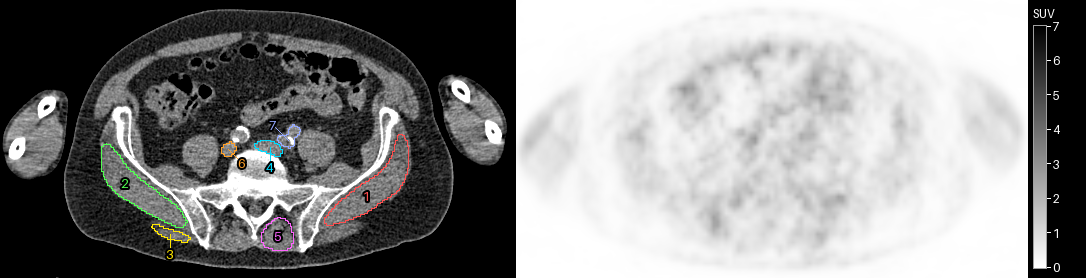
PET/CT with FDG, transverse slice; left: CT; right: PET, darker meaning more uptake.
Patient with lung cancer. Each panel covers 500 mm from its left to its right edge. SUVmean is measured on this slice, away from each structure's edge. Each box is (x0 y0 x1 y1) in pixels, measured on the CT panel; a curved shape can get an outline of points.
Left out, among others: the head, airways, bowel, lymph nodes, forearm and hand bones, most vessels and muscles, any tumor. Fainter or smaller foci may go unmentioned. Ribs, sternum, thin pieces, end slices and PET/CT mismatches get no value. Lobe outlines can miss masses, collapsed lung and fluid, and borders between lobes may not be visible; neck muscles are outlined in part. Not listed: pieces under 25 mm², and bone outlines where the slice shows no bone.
Pelvic level.
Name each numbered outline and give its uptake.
1: left gluteus medius, SUVmean 0.8
2: right gluteus medius, SUVmean 0.9
3: right gluteus maximus
4: left iliac vein, SUVmean 1.3
5: left deep back muscles, SUVmean 0.9
6: right iliac vein
7: left iliac artery
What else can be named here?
Right iliac artery: (231 126 248 142); SUVmean 2.0
Right deep back muscles: (214 218 248 250); SUVmean 0.7
Left gluteus maximus: (321 223 359 240); SUVmean 0.5
Left iliacus: outline 374,123 379,148 367,168 339,182 321,182 318,177 329,167 358,162 361,146 371,134; SUVmean 0.8
Left psoas: (298 131 333 166); SUVmean 0.9
Right psoas: (184 135 216 170); SUVmean 0.9
Right iliacus: (152 166 191 185); SUVmean 0.9
Left ilium: outline 381,106 390,107 397,115 384,162 325,209 310,247 300,251 298,217 308,207 318,187 334,189 351,183 367,171 377,157; SUVmean 1.6
Right ilium: outline 118,106 130,107 131,146 146,170 167,186 177,189 193,187 197,202 213,226 207,248 192,233 191,224 178,201 138,170 121,150 117,123 112,117; SUVmean 1.5
Sacrum: outline 232,171 245,172 246,175 263,178 270,177 271,175 280,175 291,184 314,184 316,186 316,193 310,199 304,200 300,203 295,203 290,210 286,210 282,205 277,203 273,208 271,216 260,224 254,232 254,237 252,237 254,234 252,233 252,228 248,221 234,213 234,206 231,203 228,203 223,208 218,208 214,203 208,202 207,200 200,200 195,196 195,187 223,183 228,179 228,174; SUVmean 1.4
Vertebra: (238 151 283 170)